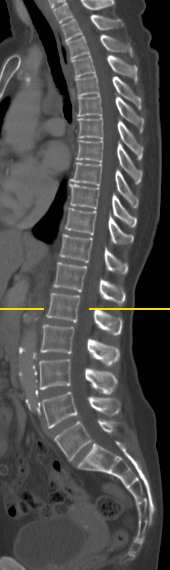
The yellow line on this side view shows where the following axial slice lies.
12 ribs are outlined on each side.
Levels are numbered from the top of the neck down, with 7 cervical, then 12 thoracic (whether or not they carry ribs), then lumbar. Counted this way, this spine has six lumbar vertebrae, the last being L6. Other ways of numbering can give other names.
The slice is at L2.
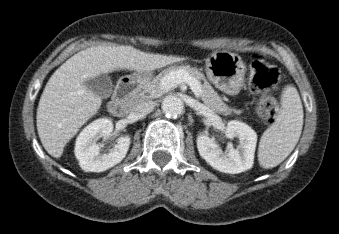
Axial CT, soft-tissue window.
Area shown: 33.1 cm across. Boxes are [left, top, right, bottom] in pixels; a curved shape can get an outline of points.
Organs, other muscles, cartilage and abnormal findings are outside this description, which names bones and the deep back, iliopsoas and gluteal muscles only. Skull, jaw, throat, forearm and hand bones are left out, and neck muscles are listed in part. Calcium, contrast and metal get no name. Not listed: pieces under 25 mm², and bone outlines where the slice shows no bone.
On this slice:
L2 vertebra: outline 162,119 171,122 179,133 179,157 196,165 199,171 186,169 182,174 173,168 163,169 172,160 167,149 155,149 151,153 151,161 159,169 140,171 132,168 125,171 125,167 142,157 149,125
Left 10th rib: [305, 93, 311, 111]
Left 11th rib: [286, 150, 298, 166]
Left 12th rib: [255, 175, 268, 180]
Right 10th rib: [31, 82, 37, 97]
Right 11th rib: [34, 139, 42, 157]
Right 12th rib: [61, 169, 74, 175]
Left deep back muscles: [168, 173, 228, 206]
Right deep back muscles: [92, 173, 157, 203]
Left psoas: [185, 133, 194, 158]
Right psoas: [131, 133, 139, 155]